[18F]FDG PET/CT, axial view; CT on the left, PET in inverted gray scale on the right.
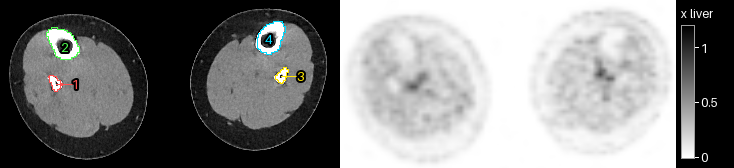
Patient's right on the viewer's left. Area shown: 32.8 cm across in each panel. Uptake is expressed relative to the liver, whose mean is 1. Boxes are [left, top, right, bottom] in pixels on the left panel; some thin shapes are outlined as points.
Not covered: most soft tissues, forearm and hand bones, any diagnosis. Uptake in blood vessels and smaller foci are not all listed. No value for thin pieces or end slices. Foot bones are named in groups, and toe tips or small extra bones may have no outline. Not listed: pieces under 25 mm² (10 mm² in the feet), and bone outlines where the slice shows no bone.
Lower legs.
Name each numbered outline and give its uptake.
1: right fibula
2: right tibia, mean uptake 0.1 times the liver's
3: left fibula
4: left tibia, mean uptake 0.1 times the liver's